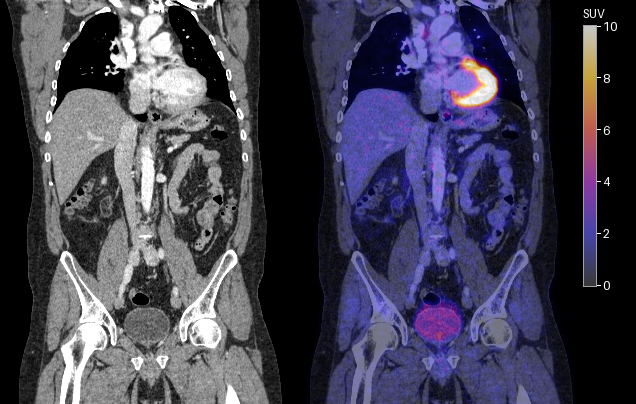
[18F]FDG PET/CT, coronal slice; left: CT; right: fused PET/CT.
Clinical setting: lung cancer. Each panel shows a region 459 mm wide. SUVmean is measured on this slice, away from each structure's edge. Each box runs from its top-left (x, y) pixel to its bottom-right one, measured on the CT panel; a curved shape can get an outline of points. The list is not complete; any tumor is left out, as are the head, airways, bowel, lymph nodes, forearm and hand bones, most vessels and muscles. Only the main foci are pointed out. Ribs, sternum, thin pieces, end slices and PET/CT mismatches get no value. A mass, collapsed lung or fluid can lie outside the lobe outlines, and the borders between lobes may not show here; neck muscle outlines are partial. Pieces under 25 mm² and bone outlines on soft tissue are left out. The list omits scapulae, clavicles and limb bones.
The plane lies in the middle of the trunk.
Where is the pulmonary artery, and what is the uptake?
At (143, 32) to (169, 54); SUVmean 2.0.
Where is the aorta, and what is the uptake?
At (140, 144) to (153, 209) and (139, 13) to (161, 42) and (141, 51) to (153, 63); SUVmean 2.0.
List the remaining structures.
Pancreas: (167, 133) to (189, 147); SUVmean 1.9
Right iliac or femoral artery: (119, 265) to (132, 295)
Left hip bone: outline (228, 249) (233, 251) (236, 261) (219, 281) (212, 304) (215, 315) (211, 320) (203, 319) (193, 325) (192, 323) (187, 325) (185, 340) (181, 340) (179, 325) (184, 311) (203, 292) (216, 273) (220, 261) and (156, 354) to (167, 368); SUVmean 1.3
Inferior vena cava: (114, 116) to (136, 229) and (129, 89) to (150, 112) and (132, 234) to (139, 242); SUVmean 1.7
Myocardium: outline (175, 64) (191, 66) (205, 79) (206, 88) (202, 100) (183, 110) (172, 110) (165, 106) (161, 100) (162, 96) (164, 96) (165, 99) (172, 103) (182, 103) (193, 98) (198, 90) (197, 79) (185, 70) (172, 69); SUVmean 8.7
Left iliopsoas: outline (163, 216) (167, 219) (174, 237) (185, 245) (194, 269) (198, 274) (204, 275) (207, 273) (217, 257) (220, 256) (218, 267) (209, 282) (192, 301) (186, 304) (179, 294) (178, 287) (172, 278) (165, 259) (165, 251) (161, 239) (161, 220) and (214, 358) to (218, 365); SUVmean 0.9
Right ribs: (95, 6) to (108, 13) and (79, 21) to (83, 30) and (62, 42) to (69, 50) and (55, 60) to (59, 69) and (52, 79) to (56, 88) and (50, 96) to (55, 104) and (46, 111) to (50, 121) and (45, 131) to (49, 141) and (45, 152) to (49, 160) and (49, 181) to (51, 184)
Left lower lobe: outline (222, 89) (227, 89) (234, 112) (233, 109) (221, 99) (212, 97) (206, 93) (208, 91)
Right upper lobe: (62, 12) to (117, 61); SUVmean 0.7
Left iliac or femoral artery: (158, 248) to (163, 258) and (172, 285) to (177, 294)
Left ventricle: (163, 70) to (197, 102); SUVmean 6.0
Left gluteus minimus: (217, 276) to (232, 327); SUVmean 1.4
Right hip bone: outline (62, 251) (70, 253) (73, 267) (77, 274) (110, 315) (115, 326) (115, 344) (111, 344) (111, 334) (108, 329) (103, 330) (99, 327) (81, 325) (82, 323) (79, 320) (82, 314) (82, 305) (78, 288) (60, 261) and (131, 356) to (141, 369); SUVmean 1.3
Right atrium: (130, 79) to (148, 97); SUVmean 1.8
Left gluteus medius: (230, 266) to (248, 323); SUVmean 1.0
Right kidney: (100, 178) to (106, 184)
Right iliac or femoral vein: (127, 246) to (138, 265) and (114, 295) to (122, 308); SUVmean 1.5
Right middle lobe: (57, 59) to (122, 80); SUVmean 0.7
Right lower lobe: outline (66, 79) (99, 79) (100, 81) (122, 79) (122, 86) (118, 90) (89, 86) (76, 87) (64, 93) (55, 108) (57, 81) (65, 81) and (135, 113) to (146, 120); SUVmean 0.7
Left ribs: (165, 0) to (178, 5) and (191, 11) to (197, 20) and (209, 34) to (215, 44) and (217, 51) to (223, 59) and (226, 69) to (230, 78) and (230, 90) to (234, 99) and (236, 108) to (242, 117) and (241, 129) to (244, 139) and (242, 152) to (246, 160)
Right iliopsoas: (76, 219) to (126, 306); SUVmean 0.8
Left atrium: (137, 66) to (169, 92); SUVmean 2.2
Left iliac or femoral vein: (145, 247) to (157, 265) and (170, 294) to (180, 307); SUVmean 1.3
Portal and splenic vein: (89, 135) to (103, 141) and (167, 146) to (173, 151)
Right gluteus medius: (46, 263) to (67, 340); SUVmean 1.3
Liver: (50, 88) to (126, 204); SUVmean 2.0
Right gluteus minimus: (62, 278) to (79, 333); SUVmean 1.4
Left upper lobe: (169, 6) to (227, 90); SUVmean 0.9
Stomach: (158, 109) to (209, 130); SUVmean 2.2
Vertebra: (141, 235) to (149, 239)
There is a focus of increased uptake in the chest, near the midline, next to the aorta (peak SUV 4.0 in this picture), at (128, 26) to (135, 40). Focal uptake in the lower neck or upper chest, left of the midline, at (184, 0) to (186, 3): peak SUV 3.0 in this picture. A focus of increased uptake lies in the chest, right of the midline, at (119, 49) to (121, 53); peak SUV 2.9 in this picture.
There is increased uptake at (141, 327) to (153, 339), (126, 325) to (135, 334), (133, 315) to (141, 320), (149, 309) to (153, 315), (158, 312) to (163, 317) and (143, 320) to (150, 322) (highest among them: peak SUV 5.4 in this picture).